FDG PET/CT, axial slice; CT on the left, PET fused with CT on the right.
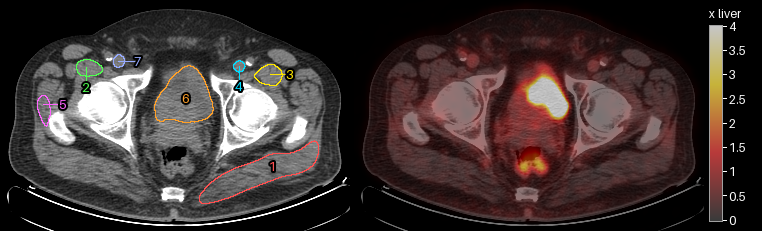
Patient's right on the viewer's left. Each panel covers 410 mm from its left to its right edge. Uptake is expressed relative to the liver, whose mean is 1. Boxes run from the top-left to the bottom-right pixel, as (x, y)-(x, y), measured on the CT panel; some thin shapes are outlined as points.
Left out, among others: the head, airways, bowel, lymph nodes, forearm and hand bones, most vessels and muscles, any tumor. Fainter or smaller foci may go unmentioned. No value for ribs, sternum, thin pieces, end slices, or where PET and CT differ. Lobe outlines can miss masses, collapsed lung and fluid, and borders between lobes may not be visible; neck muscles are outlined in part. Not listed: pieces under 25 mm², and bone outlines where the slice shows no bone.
The slice passes through the pelvis.
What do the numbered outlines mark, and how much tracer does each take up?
1: left gluteus maximus, mean uptake 0.3 times the liver's
2: right iliopsoas, mean uptake 0.3 times the liver's
3: left iliopsoas, mean uptake 0.3 times the liver's
4: left femoral vein
5: right gluteus medius
6: urinary bladder, peak above 4 times the liver's mean, the top of the scale
7: right femoral vein
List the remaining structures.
Left femoral artery: (246, 57)-(254, 66)
Right femoral artery: (104, 52)-(112, 61)
Right gluteus maximus: (36, 139)-(147, 201); mean uptake 0.3 times the liver's
Left hip bone around the acetabulum: outline (213, 76) (247, 84) (249, 86) (234, 99) (229, 99) (232, 114) (247, 127) (263, 125) (267, 129) (256, 140) (231, 149) (222, 156) (219, 156) (219, 150) (224, 138) (223, 108) (221, 98) (212, 84); mean uptake 0.4 times the liver's
Right hip bone around the acetabulum: outline (146, 71) (149, 71) (148, 81) (135, 93) (131, 107) (130, 152) (98, 134) (91, 125) (94, 122) (111, 120) (120, 111) (123, 96) (112, 83) (112, 79) (140, 75); mean uptake 0.5 times the liver's
Sacrum: (162, 188)-(184, 200)
Left femur: (230, 87)-(277, 131) and (287, 118)-(305, 142); mean uptake 0.2 times the liver's
Right femur: (77, 81)-(126, 125) and (49, 112)-(71, 141); mean uptake 0.3 times the liver's
Increased uptake in or close to the urinary bladder lies at (170, 74)-(214, 119); peak above 4 times the liver's mean, the top of the scale.
There is also increased uptake at (178, 156)-(189, 169) and (166, 161)-(175, 171) (brightest of these: peak uptake 2.7 times the liver's mean), outside the named organs.